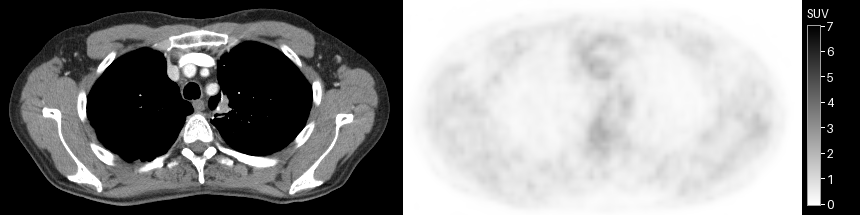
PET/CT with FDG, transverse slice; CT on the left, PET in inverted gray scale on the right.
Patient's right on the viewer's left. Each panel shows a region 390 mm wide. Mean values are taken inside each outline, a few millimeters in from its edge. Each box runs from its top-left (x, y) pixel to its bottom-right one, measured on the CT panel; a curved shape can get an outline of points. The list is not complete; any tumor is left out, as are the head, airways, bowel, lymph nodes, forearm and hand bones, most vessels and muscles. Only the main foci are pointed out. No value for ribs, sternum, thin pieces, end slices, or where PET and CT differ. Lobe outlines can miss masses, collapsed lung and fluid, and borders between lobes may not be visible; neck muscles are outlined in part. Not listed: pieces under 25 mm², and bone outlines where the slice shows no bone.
The slice passes through the chest.
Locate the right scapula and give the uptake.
Outline (44, 108) (60, 112) (60, 130) (65, 143) (100, 181) (100, 190) (91, 183) (68, 177) (77, 169) (75, 161) (60, 138) (57, 122) (43, 114); SUVmean about 1.0.
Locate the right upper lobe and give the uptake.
At (86, 49) to (192, 155); SUVmean about 0.3.
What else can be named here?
Right lower lobe: (96, 113) to (155, 160)
Sternum: (169, 31) to (228, 49)
Right deep back muscles: (160, 161) to (195, 183); SUVmean about 0.7
Left ribs: (282, 46) to (301, 65) and (313, 83) to (319, 105) and (296, 124) to (313, 146) and outline (220, 148) (243, 155) (256, 156) (257, 158) (267, 158) (275, 162) (272, 165) (251, 165)
Vertebrae (parts of two levels): (183, 115) to (212, 142) and (205, 147) to (215, 154) and (182, 150) to (215, 182) and (222, 158) to (232, 163); SUVmean about 1.9
Left lower lobe: (239, 141) to (287, 154)
Right ribs: (97, 53) to (115, 72) and (79, 93) to (85, 120) and (91, 144) to (113, 165) and (145, 159) to (162, 168)
Left deep back muscles: (206, 161) to (239, 182); SUVmean about 0.5
Left scapula: outline (341, 113) (350, 114) (352, 119) (339, 127) (333, 145) (315, 169) (314, 175) (321, 183) (290, 192) (292, 183) (331, 144) (336, 131) (336, 116); SUVmean about 0.9
Left upper lobe: (211, 43) to (312, 148) and (209, 95) to (219, 108); SUVmean about 0.3